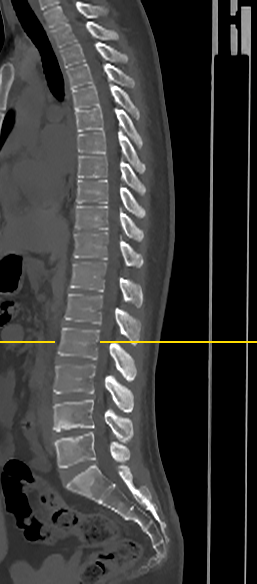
The yellow line on this side view shows where the following axial slice lies.
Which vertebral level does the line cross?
The slice is at L2.
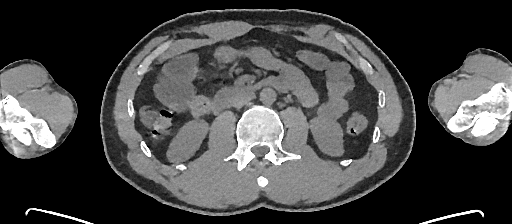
CT, axial slice, soft-tissue window.
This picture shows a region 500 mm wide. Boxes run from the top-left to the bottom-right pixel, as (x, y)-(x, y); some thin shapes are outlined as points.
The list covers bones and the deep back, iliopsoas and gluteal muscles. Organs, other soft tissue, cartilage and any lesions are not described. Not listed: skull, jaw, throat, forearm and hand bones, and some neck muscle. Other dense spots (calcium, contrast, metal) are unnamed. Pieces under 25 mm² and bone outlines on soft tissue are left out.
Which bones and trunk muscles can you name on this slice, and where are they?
On this slice:
- Part of L1: (258, 178)-(268, 185)
- L2: (224, 106)-(300, 168)
- Left rib 10: (378, 91)-(384, 106)
- Left rib 11: (374, 127)-(379, 141)
- Left rib 12: (341, 159)-(351, 164)
- Right rib 10: (127, 99)-(133, 115)
- Right rib 11: (140, 141)-(150, 155)
- Right rib 12: (177, 165)-(185, 169)
- Left humerus: (448, 83)-(511, 131)
- Right humerus: (0, 95)-(54, 146)
- Left paraspinal muscles: (271, 159)-(345, 200)
- Right paraspinal muscles: (172, 164)-(257, 203)
- Left psoas muscle: (283, 108)-(305, 147)
- Right psoas muscle: (209, 113)-(234, 154)